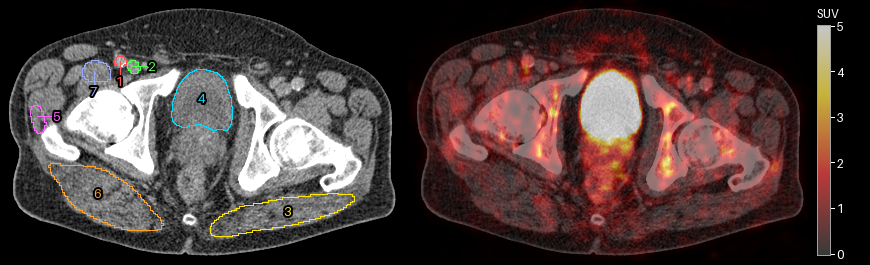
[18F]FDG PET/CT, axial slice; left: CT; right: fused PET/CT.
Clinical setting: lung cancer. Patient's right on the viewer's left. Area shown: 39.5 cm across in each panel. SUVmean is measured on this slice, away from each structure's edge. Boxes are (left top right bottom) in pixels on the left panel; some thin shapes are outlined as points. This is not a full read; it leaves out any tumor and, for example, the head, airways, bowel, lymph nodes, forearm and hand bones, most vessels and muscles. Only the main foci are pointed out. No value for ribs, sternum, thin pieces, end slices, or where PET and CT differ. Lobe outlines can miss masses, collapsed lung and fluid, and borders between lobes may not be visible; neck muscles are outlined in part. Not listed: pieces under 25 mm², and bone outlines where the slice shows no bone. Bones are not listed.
Pelvic level.
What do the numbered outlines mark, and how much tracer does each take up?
1: right iliac or femoral artery
2: right iliac or femoral vein
3: left gluteus maximus, SUVmean about 0.5
4: urinary bladder, peak over SUV 5, where the scale ends
5: right gluteus medius
6: right gluteus maximus, SUVmean about 0.5
7: right iliopsoas, SUVmean about 0.7
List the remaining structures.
Left iliac or femoral artery: (291 77 304 90)
Left iliac or femoral vein: (274 82 290 96)
Left iliopsoas: (296 91 332 130); SUVmean about 0.8
Increased uptake in or close to the urinary bladder lies at (173 71 232 143); peak over SUV 5, where the scale ends.